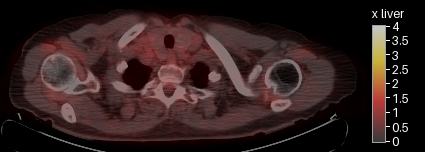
FDG PET/CT, transverse slice; PET fused with CT.
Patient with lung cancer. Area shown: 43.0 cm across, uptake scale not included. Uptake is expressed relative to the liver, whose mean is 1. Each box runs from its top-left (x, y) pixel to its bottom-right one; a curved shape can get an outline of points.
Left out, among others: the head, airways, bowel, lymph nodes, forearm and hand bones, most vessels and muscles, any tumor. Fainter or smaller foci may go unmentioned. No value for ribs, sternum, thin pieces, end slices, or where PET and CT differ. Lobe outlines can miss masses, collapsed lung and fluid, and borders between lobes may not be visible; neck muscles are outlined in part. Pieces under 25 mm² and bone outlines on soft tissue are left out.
Lower neck and top of the chest.
Left upper lobe: (192, 63) to (208, 87). Right upper lobe at (123, 61) to (150, 87). Left thyroid lobe, (170, 28) to (190, 50), mean uptake 0.5 times the liver's. Right thyroid lobe at (151, 29) to (170, 55). The left deep back muscles are at (172, 100) to (193, 118), mean uptake 0.4 times the liver's. Right deep back muscles, (140, 99) to (163, 117), mean uptake 0.4 times the liver's. The left clavicle is at outline (209, 38) (214, 39) (226, 51) (240, 77) (258, 91) (255, 95) (245, 95) (237, 89) (222, 60) (209, 43). Right clavicle at outline (139, 24) (142, 24) (143, 28) (120, 49) (118, 44) (121, 38) (131, 28). The left humerus is at (265, 59) to (301, 97), mean uptake 0.1 times the liver's. Right humerus, (41, 53) to (76, 91), mean uptake 0.1 times the liver's. Left scapula at (271, 96) to (290, 110) and (250, 66) to (260, 78). Right scapula, (63, 73) to (99, 94) and (61, 103) to (75, 121), mean uptake 0.3 times the liver's. Vertebrae (parts of two levels) (158, 64) to (183, 82) and (143, 85) to (196, 107): mean uptake 0.6 times the liver's. Right ribs at (117, 61) to (127, 72) and (115, 78) to (157, 92). The left ribs are at (208, 72) to (219, 81) and (187, 86) to (212, 98).